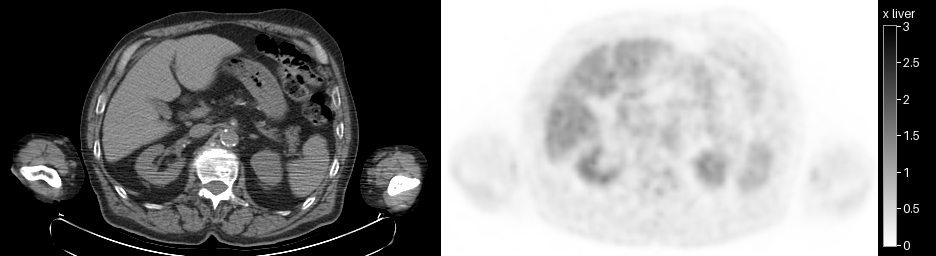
PET/CT with FDG, axial slice; left: CT; right: PET, darker meaning more uptake.
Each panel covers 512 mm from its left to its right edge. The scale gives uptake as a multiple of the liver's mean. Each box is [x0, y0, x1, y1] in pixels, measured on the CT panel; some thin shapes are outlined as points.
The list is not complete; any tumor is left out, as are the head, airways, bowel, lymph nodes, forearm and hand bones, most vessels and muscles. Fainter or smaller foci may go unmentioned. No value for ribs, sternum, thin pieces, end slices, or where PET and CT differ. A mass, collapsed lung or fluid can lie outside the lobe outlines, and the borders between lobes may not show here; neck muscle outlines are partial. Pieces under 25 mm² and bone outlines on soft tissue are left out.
Abdomen.
Structures:
- Left adrenal: [249, 134, 257, 138]
- Gallbladder: [152, 99, 169, 115]
- Left kidney: [250, 150, 281, 185]; about 1.1 x liver
- Right kidney: [135, 144, 184, 184]; about 1.2 x liver
- Liver: [102, 34, 240, 161]; here 0.9 times the whole liver's mean
- Pancreas: [286, 129, 298, 151]
- Spleen: [286, 135, 329, 195]; about 0.7 x liver
- Stomach with its contents: [223, 57, 286, 120]; about 0.6 x liver
- Aorta: [220, 129, 238, 146]; about 0.8 x liver
- IVC: [189, 123, 211, 137]
- Portal or splenic vein: [189, 108, 207, 117] and [257, 125, 278, 140]
- Left paraspinal muscles: [220, 205, 276, 234]; about 0.2 x liver
- Right paraspinal muscles: [148, 203, 210, 230]; about 0.3 x liver
- Right psoas muscle: [188, 176, 193, 186]
- Left humerus: [388, 175, 418, 194]; about 0.2 x liver
- Right humerus: [21, 165, 60, 187]; about 0.2 x liver
- Vertebra: [197, 149, 246, 208]
- Right ribs: [96, 101, 104, 112] and [94, 141, 99, 156] and [115, 186, 125, 197] and [145, 204, 160, 208]
- Left ribs: [332, 89, 340, 105] and [337, 123, 343, 137] and [330, 159, 338, 175] and [303, 197, 314, 208] and [278, 211, 289, 214]